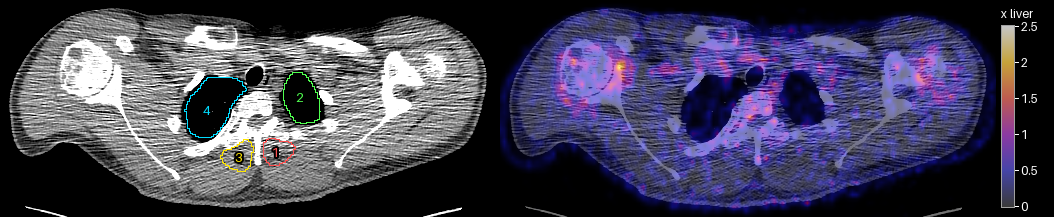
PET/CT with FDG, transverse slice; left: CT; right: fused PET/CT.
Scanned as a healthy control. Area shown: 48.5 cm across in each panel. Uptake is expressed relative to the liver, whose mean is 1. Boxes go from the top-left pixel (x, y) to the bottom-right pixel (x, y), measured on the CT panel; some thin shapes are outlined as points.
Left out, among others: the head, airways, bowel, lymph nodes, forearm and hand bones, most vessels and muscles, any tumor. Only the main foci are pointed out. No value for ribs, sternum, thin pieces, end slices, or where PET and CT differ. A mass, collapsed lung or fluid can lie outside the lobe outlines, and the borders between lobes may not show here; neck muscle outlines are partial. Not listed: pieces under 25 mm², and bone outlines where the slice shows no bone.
Level of the thoracic inlet.
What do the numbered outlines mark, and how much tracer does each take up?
1: left deep back muscles, mean uptake 0.4 times the liver's
2: left upper lobe, mean uptake 0.2 times the liver's
3: right deep back muscles, mean uptake 0.4 times the liver's
4: right upper lobe, mean uptake 0.2 times the liver's
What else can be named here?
Left clavicle: (305, 36) to (366, 53); mean uptake 0.2 times the liver's
Right clavicle: (183, 26) to (236, 49); mean uptake 0.5 times the liver's
Left humerus: (415, 50) to (452, 86); mean uptake 0.5 times the liver's
Right humerus: (60, 40) to (113, 98); mean uptake 0.6 times the liver's
Left scapula: outline (392, 51) (399, 51) (404, 57) (414, 57) (412, 62) (425, 87) (400, 88) (399, 95) (412, 105) (352, 147) (337, 166) (336, 161) (347, 149) (383, 117) (379, 92) (383, 85) (385, 59); mean uptake 0.5 times the liver's
Right scapula: outline (121, 36) (126, 37) (132, 47) (125, 58) (125, 70) (121, 87) (121, 102) (125, 116) (147, 149) (163, 166) (174, 170) (177, 173) (177, 178) (158, 163) (143, 148) (129, 129) (121, 113) (113, 105) (86, 102) (88, 97) (99, 92) (110, 80) (113, 73) (114, 62) (122, 55) (116, 41) (117, 38); mean uptake 0.6 times the liver's
Vertebrae (parts of two levels): (239, 92) to (271, 117) and (225, 119) to (251, 148) and (263, 119) to (273, 128) and (251, 122) to (276, 165) and (272, 132) to (288, 140); mean uptake 0.8 times the liver's
Right ribs: (185, 72) to (204, 92) and outline (233, 111) (237, 112) (238, 120) (223, 143) (215, 145) (207, 154) (185, 154) (183, 150) (214, 139) (227, 124) and (168, 116) to (179, 132)
Left ribs: (320, 90) to (332, 103) and (322, 119) to (338, 131) and (290, 129) to (305, 138)